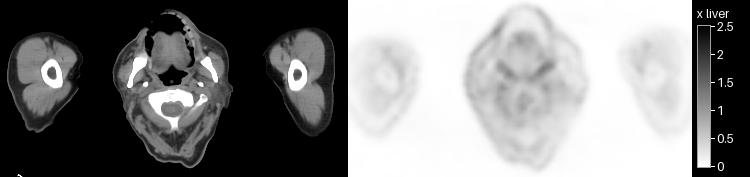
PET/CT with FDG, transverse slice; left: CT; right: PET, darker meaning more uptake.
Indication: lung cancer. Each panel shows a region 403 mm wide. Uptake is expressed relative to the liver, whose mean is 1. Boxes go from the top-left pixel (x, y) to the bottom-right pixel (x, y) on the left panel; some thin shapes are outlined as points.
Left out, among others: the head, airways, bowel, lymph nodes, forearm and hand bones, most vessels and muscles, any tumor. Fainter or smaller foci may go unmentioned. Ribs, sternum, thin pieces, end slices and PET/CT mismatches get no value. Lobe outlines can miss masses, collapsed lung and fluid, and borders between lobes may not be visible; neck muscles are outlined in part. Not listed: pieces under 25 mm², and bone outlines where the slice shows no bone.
Level of the upper cervical spine.
| Structure | Location | Uptake |
|---|---|---|
| left humerus | (288, 60) to (306, 90) | mean uptake 0.3 times the liver's |
| right humerus | (42, 60) to (62, 88) | mean uptake 0.5 times the liver's |
| cervical vertebrae (parts of two levels) | outline (168, 90) (183, 91) (186, 97) (185, 104) (178, 99) (160, 104) (159, 109) (163, 116) (177, 119) (174, 129) (149, 101) (150, 94) and (186, 93) to (192, 105) and (197, 94) to (207, 104) | - |